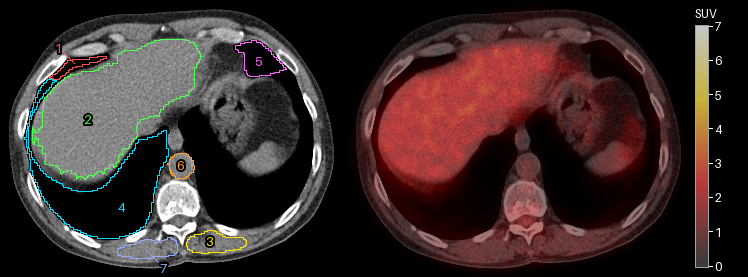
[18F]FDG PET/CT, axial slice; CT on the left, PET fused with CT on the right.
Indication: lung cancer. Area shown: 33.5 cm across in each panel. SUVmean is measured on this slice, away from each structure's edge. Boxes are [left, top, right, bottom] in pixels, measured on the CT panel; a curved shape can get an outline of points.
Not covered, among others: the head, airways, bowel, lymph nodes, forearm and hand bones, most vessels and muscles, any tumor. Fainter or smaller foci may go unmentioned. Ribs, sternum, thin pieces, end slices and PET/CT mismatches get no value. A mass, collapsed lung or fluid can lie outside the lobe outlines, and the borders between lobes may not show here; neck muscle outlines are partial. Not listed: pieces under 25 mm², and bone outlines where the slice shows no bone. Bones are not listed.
Lower chest and upper abdomen.
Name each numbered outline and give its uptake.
1: right middle lobe
2: liver, SUVmean about 2.3
3: left deep back muscles, SUVmean about 1.0
4: right lower lobe, SUVmean about 0.4
5: left upper lobe, SUVmean about 0.3
6: aorta, SUVmean about 0.9
7: right deep back muscles, SUVmean about 0.9
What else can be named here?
Left lower lobe: outline 284,70 293,74 303,106 310,116 310,169 296,198 273,218 254,226 221,223 210,215 198,189 197,168 194,159 184,149 186,139 181,132 181,120 190,113 202,114 217,146 233,157 241,170 252,176 274,173 295,155 301,136 301,119 295,110 294,99 283,83 271,75; SUVmean about 0.2
Spleen: [241, 142, 279, 172]; SUVmean about 1.1
Stomach: [209, 83, 254, 150]; SUVmean about 0.9
Inferior vena cava: [137, 116, 160, 135]; SUVmean about 1.7